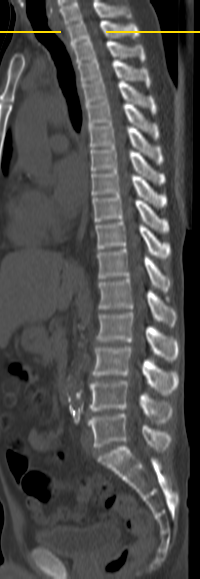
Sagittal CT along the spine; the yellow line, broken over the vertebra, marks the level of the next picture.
The line crosses the T2 vertebral body.
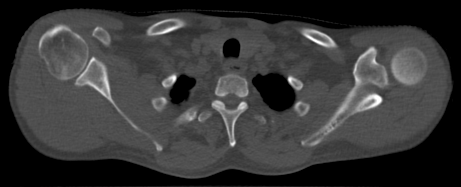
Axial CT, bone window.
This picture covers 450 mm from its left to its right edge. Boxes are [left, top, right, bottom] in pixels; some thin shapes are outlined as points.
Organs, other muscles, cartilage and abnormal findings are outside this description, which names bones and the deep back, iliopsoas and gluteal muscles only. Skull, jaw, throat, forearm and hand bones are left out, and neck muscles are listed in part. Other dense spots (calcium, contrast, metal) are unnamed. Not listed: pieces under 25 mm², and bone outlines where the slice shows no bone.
On this slice:
T2: [215, 73, 247, 97] and outline 212,103 224,104 229,110 236,109 238,104 247,104 247,108 234,121 233,146 229,143 223,116 212,108
Part of T3: [198, 112, 210, 120] and [255, 116, 264, 122]
Left rib 1: [288, 76, 302, 89]
Left rib 2: [294, 101, 308, 115]
Right rib 1: [162, 75, 176, 86]
Right rib 2: [152, 96, 167, 111]
Right rib 3: [176, 107, 197, 123]
Left clavicle: [300, 28, 337, 49]
Right clavicle: [146, 18, 185, 35]
Left humerus: [389, 47, 427, 87]
Right humerus: [38, 24, 88, 79]
Left scapula: outline 370,46 376,48 375,60 386,68 388,74 389,86 379,91 383,101 374,108 350,116 318,142 304,145 303,140 328,119 355,86 355,63
Right scapula: outline 91,56 107,57 113,100 141,131 144,129 153,135 161,146 160,150 146,137 139,137 106,98 90,87 75,84 75,78 and [93, 27, 110, 46]
Left paraspinal muscles: [237, 115, 267, 145]
Right paraspinal muscles: [192, 115, 224, 145]